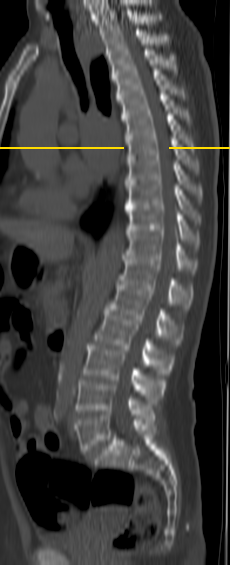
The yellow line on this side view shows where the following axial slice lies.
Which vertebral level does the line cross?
The line crosses the T7 vertebral body.
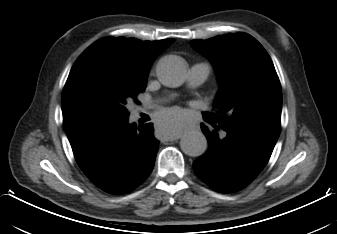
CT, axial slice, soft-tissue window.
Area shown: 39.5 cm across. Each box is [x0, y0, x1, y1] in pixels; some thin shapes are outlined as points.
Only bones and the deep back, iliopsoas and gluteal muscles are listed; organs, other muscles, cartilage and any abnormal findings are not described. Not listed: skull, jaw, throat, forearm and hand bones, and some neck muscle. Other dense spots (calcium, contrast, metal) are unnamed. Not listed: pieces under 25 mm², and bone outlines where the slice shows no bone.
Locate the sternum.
At [155, 28, 191, 38].
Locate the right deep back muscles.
At [138, 191, 167, 208].
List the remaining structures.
Right 6th rib: [55, 107, 61, 124]
Right scapula: [41, 160, 82, 191]
Left 7th rib: [269, 143, 280, 169]
Left scapula: [268, 152, 305, 184]
Left deep back muscles: [176, 191, 207, 206]
Left 5th rib: [272, 57, 284, 85]
Left 6th rib: [281, 108, 287, 127]
T7 vertebra: [158, 147, 183, 176] and [156, 182, 187, 193]
Right 7th rib: [63, 137, 73, 163]
Right 5th rib: [59, 67, 69, 87]